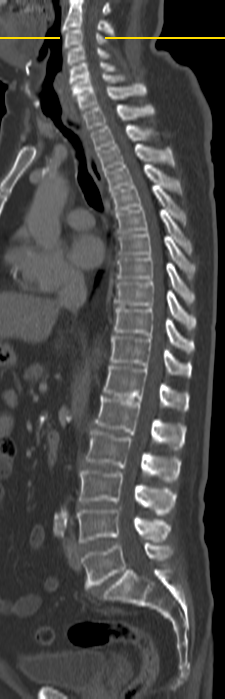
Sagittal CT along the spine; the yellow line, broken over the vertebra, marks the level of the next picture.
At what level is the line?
The line crosses the C3 vertebral body.
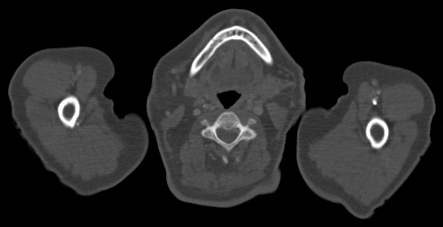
Transverse CT slice, bone window.
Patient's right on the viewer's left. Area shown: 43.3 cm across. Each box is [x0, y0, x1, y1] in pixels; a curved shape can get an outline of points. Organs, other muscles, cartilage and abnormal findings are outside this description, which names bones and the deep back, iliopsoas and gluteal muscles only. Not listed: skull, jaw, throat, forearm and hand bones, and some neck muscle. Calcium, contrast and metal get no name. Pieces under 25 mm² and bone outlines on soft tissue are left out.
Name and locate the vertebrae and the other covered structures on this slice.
[{"structure": "C3", "location": "[201, 112, 256, 150]"}, {"structure": "left humerus", "location": "[366, 116, 388, 149]"}, {"structure": "right humerus", "location": "[58, 95, 79, 128]"}]